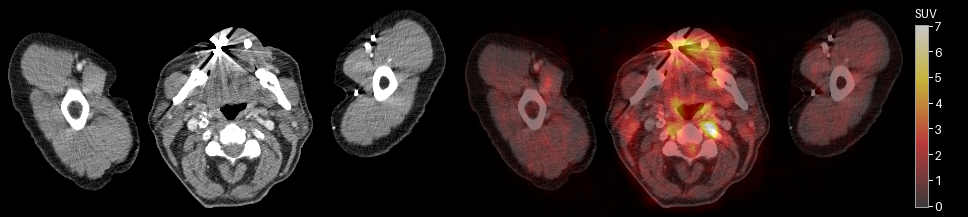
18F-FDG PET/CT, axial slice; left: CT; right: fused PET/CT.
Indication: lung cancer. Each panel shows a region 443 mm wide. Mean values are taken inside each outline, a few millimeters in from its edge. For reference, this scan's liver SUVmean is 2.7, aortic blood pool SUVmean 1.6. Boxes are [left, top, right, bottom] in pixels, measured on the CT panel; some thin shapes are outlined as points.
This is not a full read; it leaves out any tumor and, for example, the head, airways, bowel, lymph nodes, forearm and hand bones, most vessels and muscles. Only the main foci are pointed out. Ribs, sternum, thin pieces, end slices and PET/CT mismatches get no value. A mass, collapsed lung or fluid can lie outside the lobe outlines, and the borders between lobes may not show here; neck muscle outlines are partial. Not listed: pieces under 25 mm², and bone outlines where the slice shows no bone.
Level of the upper cervical spine.
The left humerus is at [373, 64, 396, 101], SUVmean 0.8. The right humerus is at [61, 89, 88, 129], SUVmean 0.8. Cervical vertebrae (parts of two levels): [222, 124, 244, 141] and [203, 130, 210, 138] and [254, 130, 264, 138] and [239, 136, 244, 143] and [245, 141, 259, 156] and [206, 142, 219, 155] and [212, 147, 224, 155] and [242, 147, 253, 155].
Focal uptake at the level of the upper neck, left of the midline, next to the spine, at [242, 118, 261, 138]: peak above SUV 7, the top of the scale. A focus of increased uptake lies at the level of the upper neck, over 4 cm in front of the spine, near the midline, at [213, 38, 261, 70]; peak SUV 5.5 in this picture. A focus of increased uptake lies at the level of the upper neck, left of the midline, in front of the spine, at [241, 105, 253, 114]; peak SUV 4.7 in this picture. There is a focus of increased uptake at the level of the upper neck, right of the midline, in front of the spine (peak SUV 4.4 in this picture), at [215, 99, 224, 114]. Focal uptake at the level of the upper neck, right of the midline, next to the spine, at [210, 125, 223, 136]: peak SUV 4.3 in this picture. Focal uptake at the level of the upper neck, over 4 cm in front of the spine, at [255, 78, 261, 83]: peak SUV 3.9 in this picture. At the edge of a vertebra, degenerative change or muscle can take up FDG; infection, inflammation or a tumor can look the same.